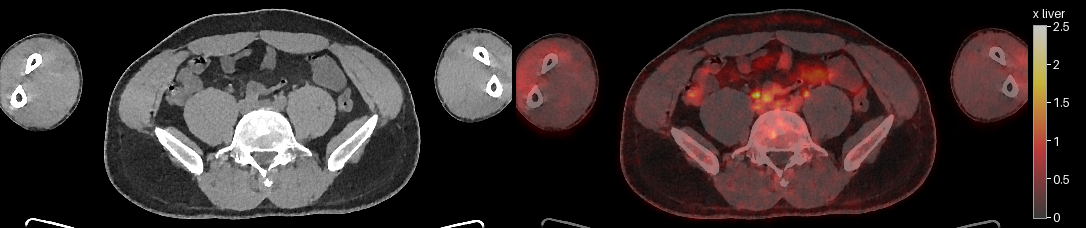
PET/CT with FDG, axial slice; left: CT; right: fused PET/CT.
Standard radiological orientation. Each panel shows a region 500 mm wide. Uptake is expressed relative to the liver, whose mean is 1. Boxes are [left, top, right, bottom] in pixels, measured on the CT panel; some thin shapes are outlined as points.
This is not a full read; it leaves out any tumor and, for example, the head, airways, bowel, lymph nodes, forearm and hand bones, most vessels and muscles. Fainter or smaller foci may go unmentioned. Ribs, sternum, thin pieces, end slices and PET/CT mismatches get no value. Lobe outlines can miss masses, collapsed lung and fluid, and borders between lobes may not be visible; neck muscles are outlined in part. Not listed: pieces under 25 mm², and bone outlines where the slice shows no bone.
Lower abdomen, at the iliac crests.
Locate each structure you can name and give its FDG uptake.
[{"structure": "left common iliac artery", "location": "[275, 95, 287, 106]"}, {"structure": "right common iliac artery", "location": "[244, 92, 257, 103]"}, {"structure": "left common iliac vein", "location": "[254, 99, 282, 111]"}, {"structure": "right common iliac vein", "location": "[237, 99, 251, 112]"}, {"structure": "left deep back muscles", "location": "[272, 162, 328, 205]", "uptake": "mean uptake 0.3 times the liver's"}, {"structure": "right deep back muscles", "location": "[204, 164, 260, 206]", "uptake": "mean uptake 0.3 times the liver's"}, {"structure": "left gluteus medius", "location": "[354, 153, 360, 161]"}, {"structure": "right gluteus medius", "location": "[163, 152, 182, 169]"}, {"structure": "left psoas", "location": "[286, 87, 331, 135]", "uptake": "mean uptake 0.2 times the liver's"}, {"structure": "left iliopsoas", "location": "[332, 124, 351, 140]"}, {"structure": "right psoas", "location": "[184, 90, 236, 141]", "uptake": "mean uptake 0.2 times the liver's"}, {"structure": "right iliacus", "location": "[171, 127, 190, 141]"}, {"structure": "left ilium", "location": "outline 375,112 380,116 374,131 337,173 330,173 327,169 330,154 352,137", "uptake": "mean uptake 0.4 times the liver's"}, {"structure": "right ilium", "location": "outline 153,124 194,150 203,161 201,176 195,176 156,139", "uptake": "mean uptake 0.4 times the liver's"}, {"structure": "vertebra", "location": "[216, 111, 311, 177]", "uptake": "mean uptake 0.6 times the liver's"}]